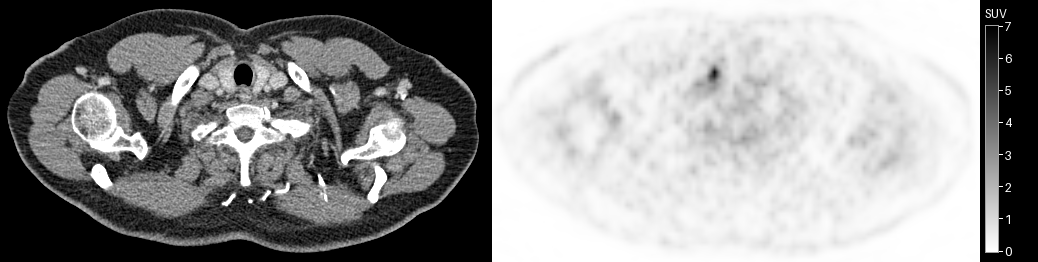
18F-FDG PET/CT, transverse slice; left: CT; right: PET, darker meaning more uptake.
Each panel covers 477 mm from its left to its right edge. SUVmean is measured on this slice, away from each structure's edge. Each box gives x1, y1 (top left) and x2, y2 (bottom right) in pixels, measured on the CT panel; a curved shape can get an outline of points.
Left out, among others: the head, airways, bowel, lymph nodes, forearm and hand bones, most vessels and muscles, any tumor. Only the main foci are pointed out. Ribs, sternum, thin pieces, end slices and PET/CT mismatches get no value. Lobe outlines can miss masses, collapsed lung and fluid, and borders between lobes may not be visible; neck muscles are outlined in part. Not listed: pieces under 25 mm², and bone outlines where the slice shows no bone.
Level of the thoracic inlet.
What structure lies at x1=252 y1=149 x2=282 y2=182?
Left deep back muscles, SUVmean about 0.9.
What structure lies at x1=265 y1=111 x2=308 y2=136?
Left rib.
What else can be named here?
Left clavicle: x1=288 y1=63 x2=309 y2=91; SUVmean about 0.7
Vertebrae (parts of two levels): x1=226 y1=105 x2=263 y2=125 and outline 257,123 282,132 285,137 282,141 263,142 256,146 247,163 250,184 243,185 240,152 227,142 212,144 206,140 212,132 234,125 236,127 231,129 234,136 245,145 254,137 257,129 252,125; SUVmean about 1.8
Right humerus: x1=72 y1=92 x2=118 y2=149; SUVmean about 0.6
Left scapula: outline 376,126 401,147 379,159 378,164 386,179 377,199 371,202 368,194 376,176 372,163 356,158 344,163 342,154 365,144; SUVmean about 0.9
Left thyroid lobe: x1=253 y1=65 x2=269 y2=94
Right thyroid lobe: x1=218 y1=65 x2=235 y2=93
Right scapula: x1=98 y1=126 x2=146 y2=158 and x1=91 y1=164 x2=110 y2=188; SUVmean about 0.8
Right clavicle: x1=171 y1=66 x2=198 y2=105; SUVmean about 0.6
Left humerus: x1=379 y1=116 x2=405 y2=146
Right deep back muscles: x1=206 y1=146 x2=237 y2=179; SUVmean about 0.8
Right rib: x1=192 y1=121 x2=219 y2=139
Focal uptake at the edge of the right thyroid lobe, at x1=217 y1=67 x2=226 y2=81: peak SUV 6.7 in this picture.